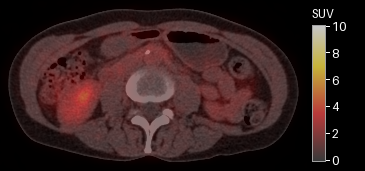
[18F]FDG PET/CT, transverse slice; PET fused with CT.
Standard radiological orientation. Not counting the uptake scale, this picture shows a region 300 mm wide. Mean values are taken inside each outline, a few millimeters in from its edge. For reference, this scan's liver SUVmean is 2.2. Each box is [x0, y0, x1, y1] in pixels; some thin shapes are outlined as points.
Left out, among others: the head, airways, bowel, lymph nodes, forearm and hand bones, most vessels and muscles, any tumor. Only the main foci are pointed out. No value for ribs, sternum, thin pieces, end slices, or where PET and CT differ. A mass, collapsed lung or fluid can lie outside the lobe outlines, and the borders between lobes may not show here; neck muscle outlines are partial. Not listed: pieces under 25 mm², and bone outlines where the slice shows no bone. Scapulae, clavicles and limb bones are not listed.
The slice passes through the abdomen.
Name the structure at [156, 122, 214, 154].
Left deep back muscles, SUVmean about 0.7.
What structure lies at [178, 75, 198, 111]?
Left psoas, SUVmean about 0.9.
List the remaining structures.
Right psoas: [101, 75, 123, 111]; SUVmean about 1.0
Right kidney: [58, 83, 97, 121]; SUVmean about 3.1, above the liver
Left kidney: [205, 103, 217, 114]
Stomach: [165, 29, 226, 68]; SUVmean about 0.7, well below the liver
Right deep back muscles: [81, 123, 143, 154]; SUVmean about 0.7
Vertebrae (parts of two levels): outline 134,74 138,74 135,82 137,96 162,97 170,90 172,90 172,95 162,101 134,101 127,93 128,80 and [163, 110, 173, 118] and outline 136,116 145,120 148,125 162,116 169,119 167,124 159,125 153,131 149,142 150,152 145,152 145,130 141,125 131,122 131,119
Aorta: [142, 46, 163, 64]; SUVmean about 1.7, below the liver
On PET there is increased uptake at [79, 92, 87, 101], in or next to the right kidney (peak SUV 4.4 in this picture).